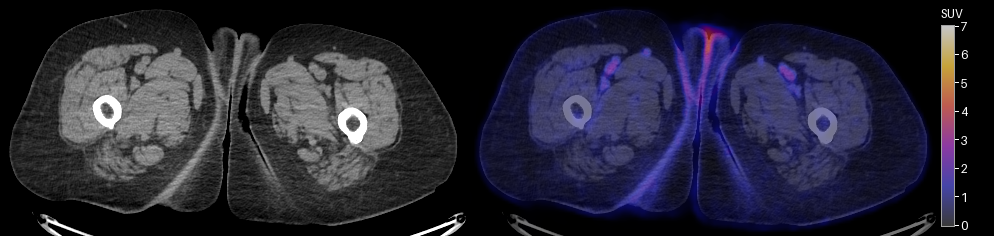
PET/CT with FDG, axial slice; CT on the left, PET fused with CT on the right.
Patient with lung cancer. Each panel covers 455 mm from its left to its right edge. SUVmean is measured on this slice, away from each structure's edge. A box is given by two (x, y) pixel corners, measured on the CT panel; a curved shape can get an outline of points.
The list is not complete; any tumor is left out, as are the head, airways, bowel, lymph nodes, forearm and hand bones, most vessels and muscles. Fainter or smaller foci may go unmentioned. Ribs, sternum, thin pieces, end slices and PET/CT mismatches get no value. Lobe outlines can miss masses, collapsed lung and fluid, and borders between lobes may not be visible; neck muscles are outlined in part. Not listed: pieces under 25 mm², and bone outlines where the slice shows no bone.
Upper thighs.
| Structure | Location | Uptake |
|---|---|---|
| left gluteus maximus | (316, 151)-(365, 189) | SUVmean 0.6 |
| right gluteus maximus | (98, 151)-(122, 172) | SUVmean 0.5 |
| left femur | (337, 107)-(367, 143) | SUVmean 0.7 |
| right femur | (92, 95)-(121, 128) | SUVmean 0.7 |